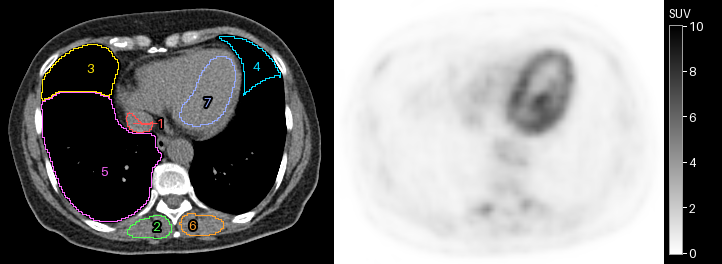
FDG PET/CT, transverse slice; left: CT; right: PET, darker meaning more uptake.
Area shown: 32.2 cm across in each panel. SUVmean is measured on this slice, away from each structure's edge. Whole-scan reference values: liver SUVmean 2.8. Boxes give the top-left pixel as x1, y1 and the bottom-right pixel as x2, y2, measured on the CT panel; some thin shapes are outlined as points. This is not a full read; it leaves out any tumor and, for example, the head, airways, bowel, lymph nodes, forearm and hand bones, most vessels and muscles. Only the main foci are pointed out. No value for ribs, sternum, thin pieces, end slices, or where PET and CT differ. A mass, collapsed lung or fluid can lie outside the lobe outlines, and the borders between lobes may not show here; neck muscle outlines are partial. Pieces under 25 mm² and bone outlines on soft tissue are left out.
Thoracic level.
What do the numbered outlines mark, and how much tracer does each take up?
1: inferior vena cava
2: right deep back muscles, SUVmean 1.2
3: right middle lobe, SUVmean 0.5, well below the liver
4: left upper lobe, SUVmean 0.4, well below the liver
5: right lower lobe, SUVmean 0.6, well below the liver
6: left deep back muscles, SUVmean 1.2
7: left ventricle, SUVmean 4.5, above the liver
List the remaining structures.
Left lower lobe: x1=189 y1=76 x2=285 y2=214; SUVmean 0.6, well below the liver
Myocardium: outline 221,48 232,51 242,65 242,91 234,114 225,126 212,134 198,134 175,120 173,99 193,68 210,51; SUVmean 5.2, above the liver
Right atrium: x1=122 y1=87 x2=161 y2=123; SUVmean 2.1, below the liver
Right ventricle: x1=139 y1=48 x2=211 y2=106; SUVmean 2.4, similar to the liver
Aorta: x1=167 y1=139 x2=194 y2=164; SUVmean 2.0, below the liver
Vertebrae (parts of two levels): x1=155 y1=164 x2=180 y2=171 and x1=156 y1=176 x2=189 y2=194 and x1=158 y1=201 x2=165 y2=206 and x1=156 y1=204 x2=191 y2=223
Right ribs: x1=39 y1=55 x2=57 y2=75 and x1=36 y1=110 x2=41 y2=134 and x1=45 y1=161 x2=57 y2=192 and x1=140 y1=190 x2=157 y2=214 and x1=86 y1=221 x2=114 y2=231
Left ribs: x1=273 y1=56 x2=285 y2=74 and x1=286 y1=107 x2=291 y2=129 and x1=275 y1=155 x2=286 y2=191 and x1=189 y1=189 x2=203 y2=207 and x1=233 y1=213 x2=252 y2=221